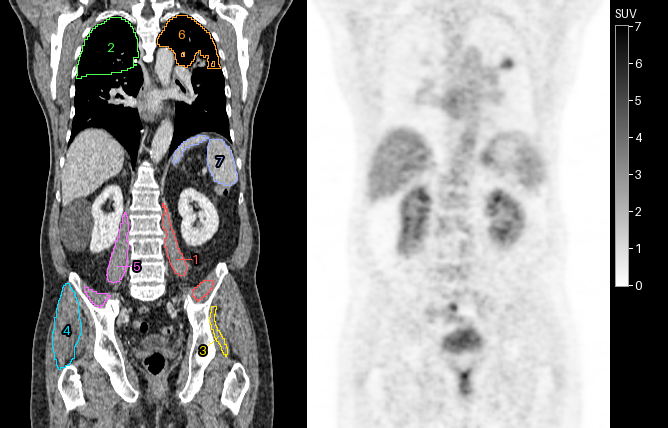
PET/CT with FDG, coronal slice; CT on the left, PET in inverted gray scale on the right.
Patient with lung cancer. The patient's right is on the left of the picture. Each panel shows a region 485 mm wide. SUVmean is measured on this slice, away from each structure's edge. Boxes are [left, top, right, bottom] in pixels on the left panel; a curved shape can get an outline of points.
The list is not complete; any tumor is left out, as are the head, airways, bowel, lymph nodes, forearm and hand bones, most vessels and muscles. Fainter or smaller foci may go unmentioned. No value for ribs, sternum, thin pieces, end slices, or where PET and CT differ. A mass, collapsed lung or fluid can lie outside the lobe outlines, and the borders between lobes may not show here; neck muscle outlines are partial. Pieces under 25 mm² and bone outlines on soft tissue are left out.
The plane lies in the back part of the trunk.
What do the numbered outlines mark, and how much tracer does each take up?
1: left psoas and iliacus, SUVmean about 0.7
2: right upper lobe, SUVmean about 0.6, well below the liver
3: left gluteus minimus, SUVmean about 0.7
4: right gluteus medius, SUVmean about 0.7
5: right iliopsoas, SUVmean about 0.9
6: left upper lobe, SUVmean about 0.5, well below the liver
7: spleen, SUVmean about 2.2, below the liver
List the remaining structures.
Right adrenal gland: [122, 169, 125, 175]
Urinary bladder: [142, 338, 148, 344]
Left kidney: [178, 188, 218, 245]; SUVmean about 3.2, above the liver
Right kidney: [89, 184, 122, 252]; SUVmean about 3.5, above the liver
Liver: [61, 130, 123, 204]; SUVmean about 2.6
Left lower lobe: [168, 68, 231, 155]; SUVmean about 0.6, well below the liver
Right lower lobe: [68, 66, 141, 166]; SUVmean about 0.5, well below the liver
Left atrium: [150, 98, 157, 106]
Aorta: [150, 120, 172, 162] and [155, 49, 173, 85]; SUVmean about 2.2, below the liver
Portal and splenic vein: [202, 167, 206, 172]
Pulmonary artery: [173, 66, 189, 82]
Left gluteus medius: [218, 274, 250, 359]; SUVmean about 0.7
Right gluteus minimus: [78, 306, 95, 361]; SUVmean about 0.8
Left ilium, acetabulum and ischium: outline 219,263 224,263 227,271 212,297 208,310 208,322 214,354 202,372 198,389 189,401 183,403 178,397 178,392 187,382 189,355 192,346 192,334 194,333 187,312 188,298 190,298 192,304 201,304 211,296 217,282 216,268; SUVmean about 0.9
Right ilium, acetabulum and ischium: outline 70,272 75,272 83,294 94,306 105,308 109,300 110,307 114,313 112,329 114,341 121,353 125,376 130,386 137,392 135,401 126,401 115,391 110,375 95,358 95,323 87,304 84,303 75,287 68,281; SUVmean about 0.8
Sacrum: [131, 283, 163, 299] and [110, 300, 118, 312]; SUVmean about 1.5
Left clavicle: [209, 0, 220, 8]
Right clavicle: [79, 0, 87, 3]
Left femur: [221, 362, 248, 414]; SUVmean about 0.5
Right femur: [57, 364, 84, 410]; SUVmean about 0.4
Left humerus: [244, 0, 252, 7]
Left scapula: outline 221,0 226,6 231,2 236,2 246,11 242,23 242,35 246,39 247,54 244,98 235,28 226,18 221,18 215,8; SUVmean about 0.7
Right scapula: outline 79,6 81,6 79,16 67,23 62,32 55,71 55,93 53,97 51,93 51,81 53,78 51,36 57,29 59,9 67,8 73,13; SUVmean about 0.9
Vertebrae (parts of 10 levels): [139, 0, 143, 1] and [150, 0, 155, 1] and [152, 0, 173, 12] and [131, 4, 142, 12] and [133, 13, 160, 33] and [140, 34, 156, 46] and [144, 45, 154, 59] and [134, 167, 156, 187] and [131, 190, 159, 209] and [130, 214, 161, 234] and [130, 238, 161, 258] and [130, 263, 163, 281]; SUVmean about 1.7
Right ribs: [96, 11, 133, 22] and [82, 28, 88, 37] and [75, 47, 80, 59] and [71, 68, 76, 78] and [70, 86, 74, 97] and [70, 107, 74, 117] and [66, 131, 69, 140] and [60, 158, 63, 166] and [56, 191, 59, 200]
Left ribs: [176, 4, 179, 7] and [161, 13, 172, 20] and [192, 15, 205, 23] and [213, 34, 218, 40] and [219, 51, 224, 59] and [222, 68, 226, 78] and [225, 86, 229, 97] and [227, 105, 229, 115] and [230, 131, 233, 140] and [237, 158, 240, 168] and [239, 193, 242, 204]
On PET there is increased uptake at [141, 330, 171, 346], in or next to the urinary bladder (peak SUV 5.1 in this picture). Increased uptake in or close to the left kidney lies at [186, 193, 194, 202] and [191, 229, 199, 234]; brightest of these: peak SUV 5.7 in this picture. Increased uptake in or close to the right kidney lies at [97, 218, 102, 221], [97, 225, 101, 232] and [111, 190, 121, 202]; highest among them: peak SUV 5.1 in this picture.
A focus of increased uptake lies in the chest, left of the midline, next to the left lower lobe and the left upper lobe, at [197, 60, 204, 67]; peak SUV 4.4 in this picture.
There is increased uptake outside the named organs at [154, 372, 160, 386] and [144, 304, 148, 309] (brightest of these: peak SUV 6.2 in this picture).